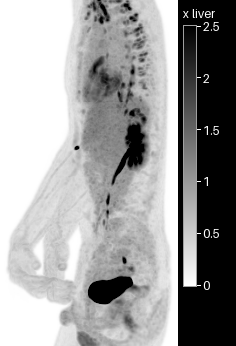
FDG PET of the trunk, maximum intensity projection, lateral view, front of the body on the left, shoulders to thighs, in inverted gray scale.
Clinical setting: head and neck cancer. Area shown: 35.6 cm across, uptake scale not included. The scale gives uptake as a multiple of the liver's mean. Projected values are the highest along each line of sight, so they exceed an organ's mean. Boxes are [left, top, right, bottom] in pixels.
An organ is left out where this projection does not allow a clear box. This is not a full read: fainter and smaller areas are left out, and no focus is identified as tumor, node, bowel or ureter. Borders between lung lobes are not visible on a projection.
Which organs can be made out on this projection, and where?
| Structure | Location | Uptake |
|---|---|---|
| heart | [77, 53, 123, 111] | peak above the display maximum of 2.5 x liver |
| liver | [80, 90, 149, 177] | around 1.2 on the scale as projected |
| bladder | [86, 276, 132, 305] | peak above the display maximum of 2.5 x liver |
| kidney region | [118, 113, 148, 174] | peak above the display maximum of 2.5 x liver |
A focus of increased uptake lies at the level of the chest, at [100, 2, 110, 22]; peak above the display maximum of 2.5 x liver. Focal uptake at the level of the lower neck or upper chest, at [123, 2, 130, 12]: peak above the display maximum of 2.5 x liver. There is a focus of increased uptake at the level of the chest (peak above the display maximum of 2.5 x liver), at [129, 64, 135, 76]. Focal uptake at the level of the chest, at [128, 12, 138, 22]: peak above the display maximum of 2.5 x liver. There is a focus of increased uptake at the level of the lower chest or upper abdomen (peak above the display maximum of 2.5 x liver), at [117, 82, 124, 102]. There is a focus of increased uptake at the level of the lower neck or upper chest (up to 2.3 x liver), at [96, 1, 101, 5].
There is also increased uptake at [126, 276, 132, 285] on this projection (peak above the display maximum of 2.5 x liver).